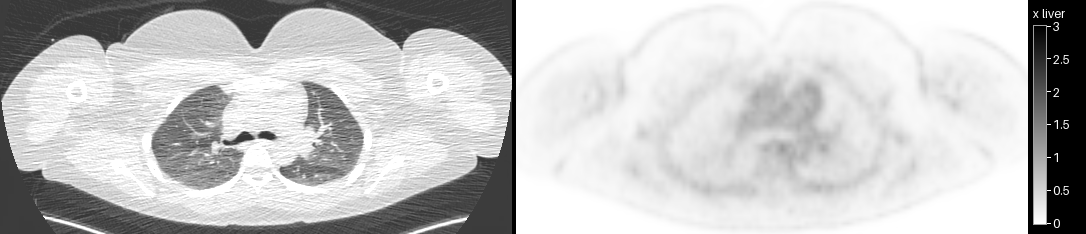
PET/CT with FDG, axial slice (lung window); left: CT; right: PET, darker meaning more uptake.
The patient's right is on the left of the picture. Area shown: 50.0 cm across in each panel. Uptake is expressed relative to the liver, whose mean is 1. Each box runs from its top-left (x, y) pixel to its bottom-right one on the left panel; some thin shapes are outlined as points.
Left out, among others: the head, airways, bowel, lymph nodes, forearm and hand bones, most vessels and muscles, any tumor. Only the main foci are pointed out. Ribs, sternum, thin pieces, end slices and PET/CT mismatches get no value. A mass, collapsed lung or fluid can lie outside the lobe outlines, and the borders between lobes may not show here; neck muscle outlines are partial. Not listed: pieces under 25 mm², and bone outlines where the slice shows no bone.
Chest.
The left lower lobe is at (279, 158) to (346, 185), mean uptake 0.4 times the liver's. The right lower lobe is at outline (236, 166) (238, 166) (237, 173) (226, 182) (212, 186) (187, 185) (195, 181) (217, 177) (222, 172) (229, 171). Left upper lobe (298, 83) to (363, 171): mean uptake 0.3 times the liver's. The right upper lobe is at (152, 86) to (243, 183), mean uptake 0.3 times the liver's. Aorta, (273, 140) to (297, 163), mean uptake 0.8 times the liver's. The pulmonary artery is at (277, 96) to (302, 145), mean uptake 0.9 times the liver's. The left deep back muscles are at (261, 183) to (294, 205), mean uptake 0.3 times the liver's. The right deep back muscles are at (224, 184) to (254, 205), mean uptake 0.4 times the liver's. Left humerus (426, 73) to (449, 93): mean uptake 0.3 times the liver's. The right humerus is at (66, 80) to (87, 101), mean uptake 0.3 times the liver's. The left scapula is at outline (396, 155) (403, 157) (401, 165) (385, 173) (375, 186) (366, 192) (389, 161). The right scapula is at outline (115, 159) (120, 159) (129, 171) (153, 194) (147, 194) (129, 176) (116, 172) (111, 165). The sternum is at (234, 76) to (282, 90). Vertebrae (parts of two levels), (244, 144) to (271, 166) and (243, 173) to (251, 178) and (263, 173) to (270, 178) and (243, 178) to (271, 192), mean uptake 0.7 times the liver's. Right ribs at (167, 95) to (182, 112) and (143, 133) to (150, 149) and (147, 161) to (163, 180) and outline (243, 166) (243, 172) (229, 190) (209, 195) (188, 195) (184, 192) (206, 190) (225, 184). Left ribs at (331, 86) to (347, 101) and (365, 129) to (371, 148) and (348, 164) to (364, 182) and outline (273, 171) (296, 184) (325, 189) (322, 192) (288, 189).